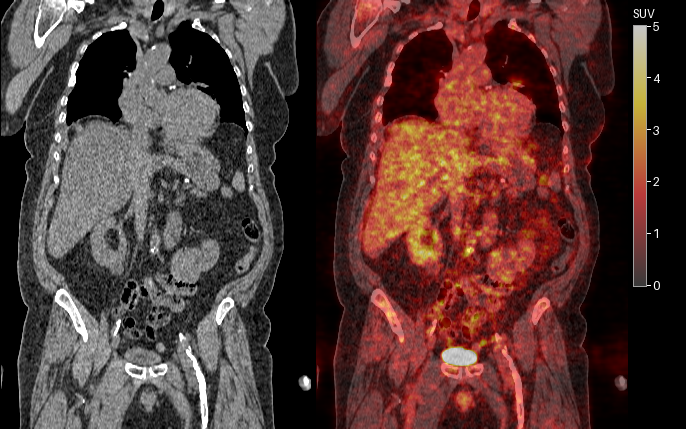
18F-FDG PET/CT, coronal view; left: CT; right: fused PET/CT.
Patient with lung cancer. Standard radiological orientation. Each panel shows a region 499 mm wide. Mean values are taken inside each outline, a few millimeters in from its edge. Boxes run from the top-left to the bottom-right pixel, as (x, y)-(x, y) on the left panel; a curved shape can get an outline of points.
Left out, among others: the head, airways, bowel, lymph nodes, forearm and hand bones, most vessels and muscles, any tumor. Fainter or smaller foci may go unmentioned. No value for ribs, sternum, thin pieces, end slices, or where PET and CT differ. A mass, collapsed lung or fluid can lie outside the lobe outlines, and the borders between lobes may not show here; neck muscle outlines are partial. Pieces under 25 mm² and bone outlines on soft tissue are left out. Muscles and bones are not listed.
The plane lies in the middle of the trunk.
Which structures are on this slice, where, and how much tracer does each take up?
Anatomy and uptake:
Left adrenal gland: (174, 191)-(184, 203) and (172, 182)-(176, 188)
Urinary bladder: (124, 348)-(160, 364); peak above SUV 5, the top of the scale
Right kidney: (90, 215)-(126, 267); SUVmean 2.8
Liver: (47, 120)-(154, 258) and (177, 148)-(199, 154); SUVmean 2.5
Left lower lobe: (221, 116)-(246, 132)
Right lower lobe: (66, 99)-(121, 123); SUVmean 0.4
Right middle lobe: (68, 86)-(121, 111); SUVmean 0.6
Left upper lobe: (169, 22)-(243, 115); SUVmean 0.5
Right upper lobe: (74, 30)-(135, 91); SUVmean 0.5
Pancreas: (190, 187)-(206, 196)
Spleen: (232, 172)-(243, 190); SUVmean 1.2
Stomach: (162, 150)-(218, 190); SUVmean 1.6
Left thyroid lobe: (162, 0)-(174, 18); SUVmean 1.7
Right thyroid lobe: (143, 0)-(151, 18)
Myocardium: outline (180, 88) (201, 90) (212, 97) (217, 105) (215, 123) (210, 130) (199, 138) (171, 140) (163, 132) (158, 114) (174, 133) (194, 133) (201, 129) (209, 119) (210, 105) (201, 96) (190, 93) (189, 95) (169, 98) (168, 96) (173, 90) (179, 90); SUVmean 1.8
Right atrium: (118, 90)-(156, 130); SUVmean 2.1
Left ventricle: (157, 94)-(209, 132); SUVmean 2.0
Aorta: (139, 45)-(168, 106) and (150, 227)-(159, 254); SUVmean 1.8
Left external iliac or femoral artery: outline (179, 333) (184, 335) (184, 338) (187, 339) (189, 343) (196, 366) (203, 377) (201, 379) (197, 379) (193, 362) (180, 342)
Right iliac artery: (112, 320)-(119, 334)
Left external iliac or femoral vein: (176, 343)-(194, 379); SUVmean 1.4
Right external iliac or femoral vein: (110, 333)-(119, 349)
Inferior vena cava: (131, 170)-(149, 243) and (131, 127)-(150, 154); SUVmean 2.3
Portal and splenic vein: (182, 184)-(189, 188)
Pulmonary artery: (154, 66)-(173, 83); SUVmean 1.9
On PET there is increased uptake at (101, 251)-(107, 254) and (111, 253)-(114, 254), in or next to the right kidney (brightest of these: peak SUV 4.5 in this picture).